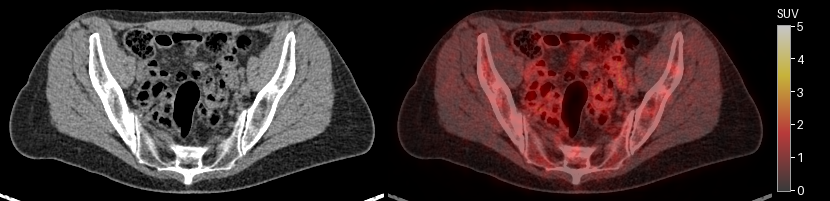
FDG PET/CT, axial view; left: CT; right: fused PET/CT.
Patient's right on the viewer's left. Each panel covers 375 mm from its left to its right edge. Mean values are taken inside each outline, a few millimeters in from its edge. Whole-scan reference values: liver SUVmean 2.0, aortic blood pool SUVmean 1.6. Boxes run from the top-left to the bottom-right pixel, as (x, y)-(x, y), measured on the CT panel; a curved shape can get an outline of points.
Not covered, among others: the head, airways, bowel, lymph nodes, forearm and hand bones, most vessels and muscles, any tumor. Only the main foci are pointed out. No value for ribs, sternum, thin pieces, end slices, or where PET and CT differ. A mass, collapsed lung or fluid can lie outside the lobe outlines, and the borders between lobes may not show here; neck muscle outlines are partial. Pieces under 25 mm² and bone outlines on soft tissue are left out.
The slice passes through the pelvis.
Left iliac artery at (238, 67)-(245, 73). The right iliac artery is at (138, 61)-(143, 69). The left iliac vein is at (239, 82)-(249, 93). Right iliac vein: (136, 70)-(145, 81). Right deep back muscles: (167, 171)-(181, 178). Left gluteus maximus, outline (326, 101) (329, 118) (322, 129) (242, 166) (242, 161) (256, 148) (297, 125), SUVmean 0.5. The right gluteus maximus is at outline (53, 101) (128, 148) (149, 172) (142, 172) (104, 147) (56, 126) (50, 112), SUVmean 0.5. Left gluteus medius outline (309, 36) (314, 36) (325, 51) (328, 98) (297, 120) (273, 129) (276, 117) (309, 75): SUVmean 0.7. The right gluteus medius is at outline (67, 36) (71, 39) (69, 63) (72, 78) (95, 110) (106, 119) (106, 126) (53, 100) (50, 95) (53, 51) (62, 37), SUVmean 0.7. Left gluteus minimus, (281, 36)-(308, 101), SUVmean 0.8. Right gluteus minimus (73, 33)-(100, 104): SUVmean 0.7. Left iliopsoas, (246, 24)-(288, 87), SUVmean 0.7. Right iliopsoas, (92, 22)-(134, 84), SUVmean 0.7. Left ilium, outline (290, 31) (294, 34) (294, 75) (278, 97) (268, 127) (244, 153) (241, 141) (247, 111) (278, 69) (284, 41), SUVmean 1.2. Right ilium outline (93, 33) (98, 34) (104, 63) (134, 116) (135, 146) (132, 149) (110, 120) (90, 78) (90, 36): SUVmean 1.2. The sacrum is at outline (242, 113) (245, 113) (245, 121) (238, 144) (240, 155) (229, 169) (204, 170) (195, 173) (191, 183) (186, 183) (183, 173) (150, 166) (139, 160) (136, 153) (137, 119) (151, 139) (159, 161) (169, 164) (176, 160) (172, 145) (205, 147) (201, 164) (212, 165) (221, 157) (224, 150) (221, 144) (232, 135), SUVmean 1.2.